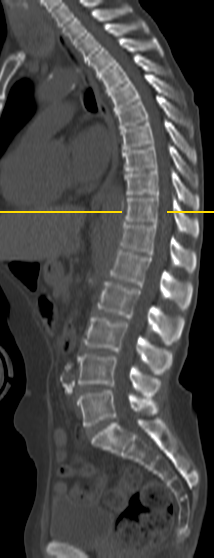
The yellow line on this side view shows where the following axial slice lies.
Level: T11.
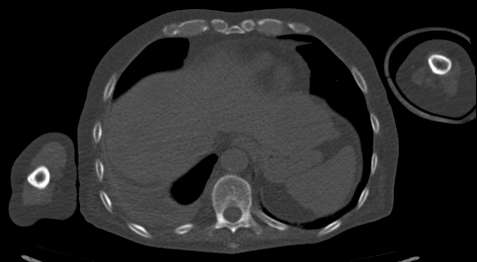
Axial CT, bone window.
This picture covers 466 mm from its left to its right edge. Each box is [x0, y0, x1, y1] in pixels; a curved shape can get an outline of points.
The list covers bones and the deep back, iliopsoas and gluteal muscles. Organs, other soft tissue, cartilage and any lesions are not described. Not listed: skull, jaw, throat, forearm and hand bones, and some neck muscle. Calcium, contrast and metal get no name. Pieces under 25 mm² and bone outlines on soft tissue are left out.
[{"structure": "T11 vertebra", "location": "[209, 175, 261, 232]"}, {"structure": "left 6th rib", "location": "[351, 67, 365, 91]"}, {"structure": "left 7th rib", "location": "[371, 113, 378, 132]"}, {"structure": "left 8th rib", "location": "[371, 153, 376, 172]"}, {"structure": "left 9th rib", "location": "[357, 189, 369, 208]"}, {"structure": "left 10th rib", "location": "[319, 221, 341, 234]"}, {"structure": "left 11th rib", "location": "[253, 209, 287, 229]"}, {"structure": "right 6th rib", "location": "[105, 75, 115, 98]"}, {"structure": "right 7th rib", "location": "[94, 122, 101, 141]"}, {"structure": "right 8th rib", "location": "[96, 159, 102, 180]"}, {"structure": "right 9th rib", "location": "[100, 190, 110, 211]"}, {"structure": "right 10th rib", "location": "[128, 222, 150, 237]"}, {"structure": "right 11th rib", "location": "[174, 224, 193, 234]"}, {"structure": "sternum", "location": "[224, 24, 243, 30]"}, {"structure": "left humerus", "location": "[428, 53, 451, 75]"}, {"structure": "right humerus", "location": "[27, 165, 49, 189]"}, {"structure": "left deep back muscles", "location": "[237, 229, 279, 245]"}, {"structure": "right deep back muscles", "location": "[188, 229, 228, 245]"}]